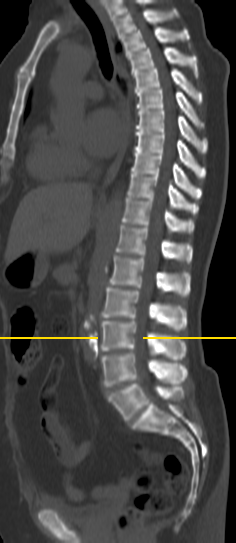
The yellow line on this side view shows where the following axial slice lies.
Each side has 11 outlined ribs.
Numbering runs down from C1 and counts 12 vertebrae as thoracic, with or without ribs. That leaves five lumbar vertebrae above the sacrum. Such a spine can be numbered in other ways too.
The line runs through the body of L3.
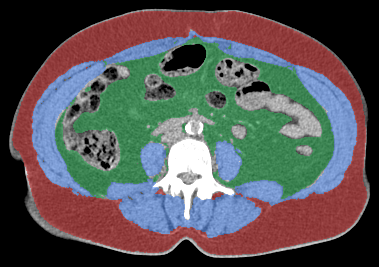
Transverse CT slice, soft-tissue window, with three tissues tinted.
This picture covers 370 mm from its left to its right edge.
Body composition at L3:
Red: subcutaneous fat, 228 cm²
Blue: skeletal muscle, 154 cm²
Green: visceral fat, 174 cm²